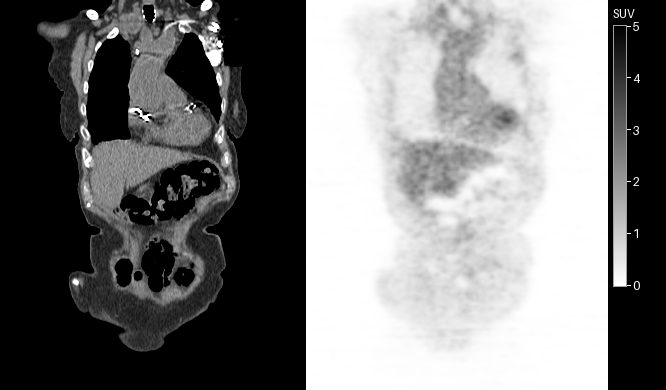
18F-FDG PET/CT, coronal view; CT on the left, PET in inverted gray scale on the right.
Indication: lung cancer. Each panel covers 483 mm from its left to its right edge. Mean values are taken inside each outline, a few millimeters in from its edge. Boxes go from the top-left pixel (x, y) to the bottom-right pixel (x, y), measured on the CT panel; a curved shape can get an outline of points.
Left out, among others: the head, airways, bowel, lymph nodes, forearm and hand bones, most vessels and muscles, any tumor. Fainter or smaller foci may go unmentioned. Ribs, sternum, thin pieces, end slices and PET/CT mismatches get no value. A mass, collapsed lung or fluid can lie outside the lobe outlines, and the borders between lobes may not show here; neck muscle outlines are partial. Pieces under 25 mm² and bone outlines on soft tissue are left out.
The plane lies in the front part of the trunk.
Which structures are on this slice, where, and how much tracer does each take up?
Structures:
Liver: (90, 139) to (190, 209); SUVmean 2.0
Right middle lobe: (87, 99) to (129, 141); SUVmean 0.5
Left upper lobe: (167, 34) to (220, 121); SUVmean 0.5
Right upper lobe: (88, 36) to (130, 100); SUVmean 0.4
Left thyroid lobe: (156, 9) to (158, 16)
Right thyroid lobe: (140, 17) to (143, 23)
Right atrium: (128, 101) to (140, 125)
Right ventricle: (149, 96) to (208, 143); SUVmean 1.8
Aorta: (128, 36) to (173, 111); SUVmean 1.9
Pulmonary artery: (157, 75) to (181, 96); SUVmean 1.8
Right ilium: (73, 277) to (78, 284)
Left clavicle: (201, 0) to (211, 10)
Right clavicle: (87, 9) to (97, 20)
Right ribs: (107, 28) to (117, 38) and (95, 41) to (100, 50) and (88, 60) to (91, 70) and (84, 82) to (87, 93) and (81, 105) to (85, 113) and (80, 126) to (87, 138) and (82, 148) to (89, 160)
Left ribs: (179, 21) to (190, 31) and (198, 36) to (203, 42) and (208, 52) to (214, 65) and (217, 73) to (220, 85) and (221, 99) to (224, 111) and (215, 127) to (223, 141)